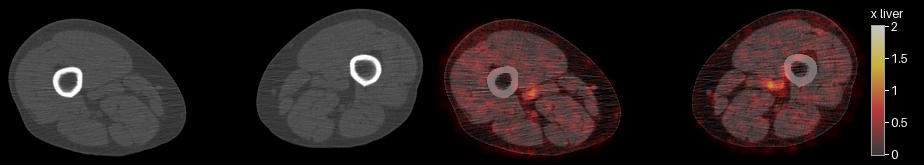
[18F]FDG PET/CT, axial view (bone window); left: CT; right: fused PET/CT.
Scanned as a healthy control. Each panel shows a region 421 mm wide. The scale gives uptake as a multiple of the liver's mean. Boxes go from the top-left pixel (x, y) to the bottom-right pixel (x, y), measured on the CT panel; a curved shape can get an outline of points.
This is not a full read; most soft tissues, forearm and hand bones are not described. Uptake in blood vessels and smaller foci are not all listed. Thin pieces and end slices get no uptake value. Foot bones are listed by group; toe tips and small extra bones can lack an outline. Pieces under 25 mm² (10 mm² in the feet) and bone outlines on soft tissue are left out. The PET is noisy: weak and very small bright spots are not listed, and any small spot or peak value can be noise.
The slice passes through the thighs.
Outlined structures:
- Left femur: (349, 54) to (381, 86); mean uptake 0.1 times the liver's
- Right femur: (52, 66) to (83, 98); mean uptake 0.1 times the liver's